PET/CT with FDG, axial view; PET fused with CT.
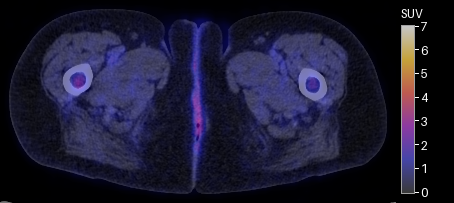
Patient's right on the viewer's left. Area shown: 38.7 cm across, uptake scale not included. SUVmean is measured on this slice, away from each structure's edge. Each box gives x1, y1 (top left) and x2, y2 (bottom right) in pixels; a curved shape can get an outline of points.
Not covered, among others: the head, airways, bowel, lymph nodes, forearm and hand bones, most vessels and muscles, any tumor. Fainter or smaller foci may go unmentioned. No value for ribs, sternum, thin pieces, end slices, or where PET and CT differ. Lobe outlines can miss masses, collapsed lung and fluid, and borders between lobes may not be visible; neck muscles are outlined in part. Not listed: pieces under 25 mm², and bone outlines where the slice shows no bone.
Level of the upper thighs, below the pelvic bones.
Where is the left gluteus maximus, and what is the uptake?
At x1=284 y1=119 x2=332 y2=164; SUVmean about 0.5.
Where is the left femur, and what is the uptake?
At x1=298 y1=68 x2=326 y2=100; SUVmean about 1.2.
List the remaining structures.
Right femur: x1=63 y1=63 x2=92 y2=95; SUVmean about 1.5
Right gluteus maximus: x1=64 y1=112 x2=134 y2=165; SUVmean about 0.5